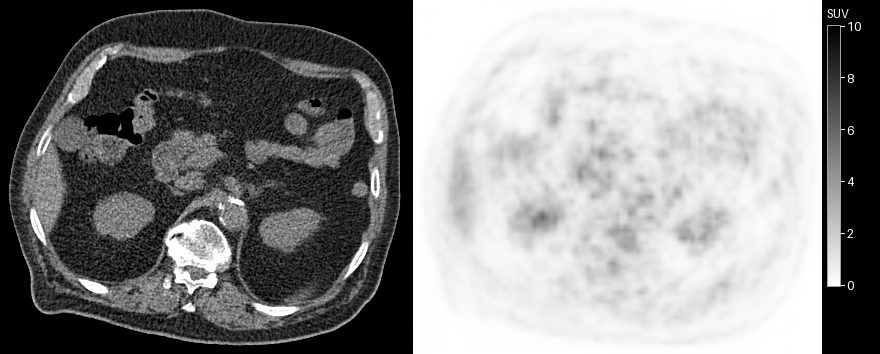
18F-FDG PET/CT, axial view; CT on the left, PET in inverted gray scale on the right.
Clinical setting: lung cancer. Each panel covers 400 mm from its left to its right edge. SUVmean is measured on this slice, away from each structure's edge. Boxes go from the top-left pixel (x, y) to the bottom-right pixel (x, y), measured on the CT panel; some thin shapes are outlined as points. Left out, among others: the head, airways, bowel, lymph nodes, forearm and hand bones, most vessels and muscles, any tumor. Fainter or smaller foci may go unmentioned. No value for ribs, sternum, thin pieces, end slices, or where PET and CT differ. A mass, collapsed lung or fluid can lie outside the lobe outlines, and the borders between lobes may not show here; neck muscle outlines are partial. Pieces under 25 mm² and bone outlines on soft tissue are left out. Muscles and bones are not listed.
Abdominal level.
| Structure | Location | Uptake |
|---|---|---|
| left adrenal gland | (247, 184) to (271, 196) | - |
| right adrenal gland | (170, 187) to (182, 195) | - |
| gallbladder | (55, 117) to (85, 150) | SUVmean 0.9 |
| left kidney | (260, 207) to (319, 252) | SUVmean 2.5 |
| right kidney | (93, 191) to (154, 238) | SUVmean 3.0 |
| liver | (33, 145) to (65, 230) | SUVmean 2.5 |
| pancreas | (184, 133) to (216, 166) | SUVmean 1.9 |
| aorta | (218, 196) to (246, 229) | SUVmean 2.1 |
| inferior vena cava | (175, 173) to (203, 189) | SUVmean 2.6 |
| portal and splenic vein | (198, 147) to (222, 166) | - |
Increased uptake in or close to the right kidney lies at (119, 211) to (135, 226); peak SUV 6.0 in this picture.